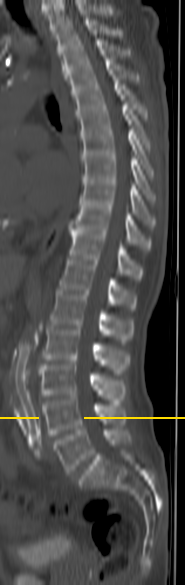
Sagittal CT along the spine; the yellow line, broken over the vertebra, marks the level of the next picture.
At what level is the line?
The line runs through the body of L4.
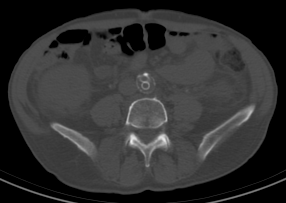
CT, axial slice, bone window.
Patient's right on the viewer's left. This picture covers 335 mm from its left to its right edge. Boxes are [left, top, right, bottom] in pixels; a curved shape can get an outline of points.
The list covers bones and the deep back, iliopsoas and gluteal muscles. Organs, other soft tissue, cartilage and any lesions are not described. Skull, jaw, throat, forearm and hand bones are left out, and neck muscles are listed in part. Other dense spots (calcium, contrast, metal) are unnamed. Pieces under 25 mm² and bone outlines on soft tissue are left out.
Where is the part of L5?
At [163, 135, 170, 145] and [125, 135, 133, 143].
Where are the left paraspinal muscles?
At [154, 145, 196, 181].
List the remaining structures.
Left psoas muscle: [172, 94, 199, 125]
Right psoas muscle: [91, 96, 120, 125]
L4: [126, 98, 167, 128] and outline 161,135 165,139 166,146 155,148 150,154 149,165 146,166 142,152 129,145 130,138 134,136 143,144 148,144
Left iliac bone: outline 250,106 253,106 253,111 249,117 230,130 201,158 198,149 204,136
Right iliac bone: outline 53,123 86,138 94,149 92,157 55,130 51,126
Right paraspinal muscles: [97, 142, 142, 183]